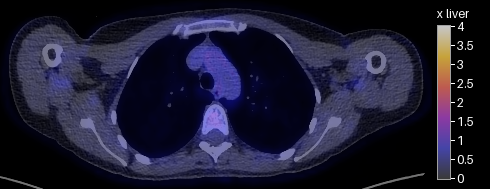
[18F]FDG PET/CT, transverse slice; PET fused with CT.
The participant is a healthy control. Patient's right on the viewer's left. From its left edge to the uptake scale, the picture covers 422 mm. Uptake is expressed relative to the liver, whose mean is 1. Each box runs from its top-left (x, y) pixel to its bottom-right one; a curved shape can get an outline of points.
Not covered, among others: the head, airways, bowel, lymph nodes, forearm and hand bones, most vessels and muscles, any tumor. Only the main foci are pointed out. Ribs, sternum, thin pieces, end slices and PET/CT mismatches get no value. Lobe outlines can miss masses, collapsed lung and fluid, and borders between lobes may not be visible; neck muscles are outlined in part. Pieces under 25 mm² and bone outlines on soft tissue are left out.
The slice passes through the chest.
[{"structure": "left lower lobe", "location": "(236, 130) to (287, 152)"}, {"structure": "left upper lobe", "location": "(210, 30) to (313, 146)", "uptake": "mean uptake 0.2 times the liver's"}, {"structure": "right upper lobe", "location": "(118, 36) to (214, 156)", "uptake": "mean uptake 0.2 times the liver's"}, {"structure": "aorta", "location": "(215, 64) to (237, 92)"}, {"structure": "left deep back muscles", "location": "(220, 149) to (246, 165)", "uptake": "mean uptake 0.3 times the liver's"}, {"structure": "right deep back muscles", "location": "(183, 149) to (211, 165)", "uptake": "mean uptake 0.3 times the liver's"}, {"structure": "left humerus", "location": "(365, 51) to (385, 73)", "uptake": "mean uptake 0.2 times the liver's"}, {"structure": "right humerus", "location": "(42, 43) to (61, 66)", "uptake": "mean uptake 0.2 times the liver's"}, {"structure": "left scapula", "location": "(294, 116) to (340, 160)"}, {"structure": "right scapula", "location": "(81, 118) to (125, 164)"}, {"structure": "sternum", "location": "(184, 20) to (234, 34)"}, {"structure": "vertebra", "location": "(203, 105) to (228, 133) and (200, 143) to (231, 161)", "uptake": "mean uptake 0.9 times the liver's"}, {"structure": "right ribs", "location": "(127, 59) to (137, 78) and (112, 112) to (116, 124) and (118, 136) to (126, 148) and (137, 156) to (149, 164)"}, {"structure": "left ribs", "location": "(277, 34) to (293, 53) and (315, 89) to (319, 102) and (309, 119) to (316, 133) and (277, 149) to (293, 159)"}]